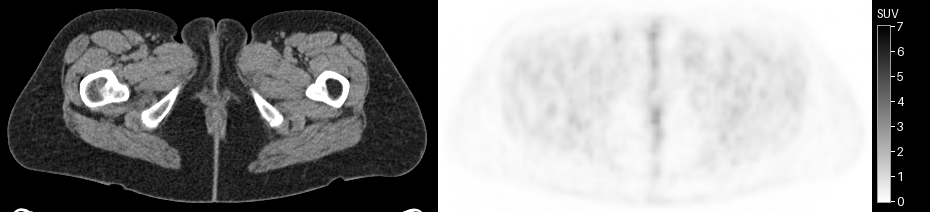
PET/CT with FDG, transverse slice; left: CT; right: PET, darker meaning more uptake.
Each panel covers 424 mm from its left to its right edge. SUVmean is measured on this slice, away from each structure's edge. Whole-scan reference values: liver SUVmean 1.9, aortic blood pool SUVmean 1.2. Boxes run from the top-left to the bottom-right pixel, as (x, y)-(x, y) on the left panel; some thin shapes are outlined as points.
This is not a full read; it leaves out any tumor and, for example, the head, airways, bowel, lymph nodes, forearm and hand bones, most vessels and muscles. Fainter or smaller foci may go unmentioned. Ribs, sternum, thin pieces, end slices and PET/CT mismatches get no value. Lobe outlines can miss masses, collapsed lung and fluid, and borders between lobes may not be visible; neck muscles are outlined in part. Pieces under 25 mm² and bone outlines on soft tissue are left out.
Pelvis.
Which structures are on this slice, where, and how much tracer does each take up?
Left gluteus maximus (256, 117)-(361, 170): SUVmean 0.6. The right gluteus maximus is at (70, 114)-(178, 165), SUVmean 0.6. Left inferior pubic (ischiopubic) ramus and ischium (252, 90)-(281, 125): SUVmean 0.5. Right inferior pubic (ischiopubic) ramus and ischium, outline (176, 86) (177, 95) (169, 110) (157, 125) (147, 127) (142, 122) (142, 113) (160, 102), SUVmean 0.7. Left femur (306, 70)-(349, 107): SUVmean 0.7. Right femur, (80, 69)-(128, 107), SUVmean 0.7.